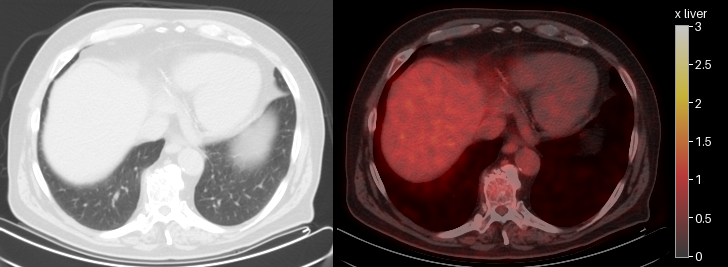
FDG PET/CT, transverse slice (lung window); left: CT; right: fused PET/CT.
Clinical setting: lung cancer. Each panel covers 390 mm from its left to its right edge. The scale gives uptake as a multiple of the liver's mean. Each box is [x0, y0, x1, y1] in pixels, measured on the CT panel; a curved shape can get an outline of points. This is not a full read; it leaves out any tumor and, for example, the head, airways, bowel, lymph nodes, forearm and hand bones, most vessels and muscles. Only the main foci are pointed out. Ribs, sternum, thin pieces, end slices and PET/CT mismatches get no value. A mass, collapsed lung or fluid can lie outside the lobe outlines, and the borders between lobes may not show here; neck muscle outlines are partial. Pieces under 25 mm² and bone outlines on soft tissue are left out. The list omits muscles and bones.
Lower chest and upper abdomen.
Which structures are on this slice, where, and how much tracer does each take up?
Structures:
- Liver: [44, 62, 147, 179]; mean uptake on this slice 1.0 times the whole liver's mean
- Lower lobe of the left lung: [194, 94, 296, 225]; about 0.2 x liver
- Lower lobe of the right lung: outline 56,76 48,92 46,114 42,122 41,148 48,165 62,179 73,184 89,184 104,179 135,145 164,140 159,156 141,173 136,207 128,220 117,228 88,228 67,215 53,198 39,167 37,136 40,109 48,85; about 0.3 x liver
- Middle lobe of the right lung: [57, 52, 79, 75]
- Upper lobe of the left lung: [274, 67, 291, 94]
- Heart muscle: [192, 59, 262, 135]; about 0.4 x liver
- Right atrium: [152, 97, 166, 113]
- Left ventricle: [208, 67, 252, 118]; about 0.5 x liver
- Right ventricle: [163, 52, 235, 94]; about 0.4 x liver
- Aorta: [178, 148, 202, 174]; about 0.7 x liver
- IVC: [139, 117, 166, 139]; about 0.8 x liver